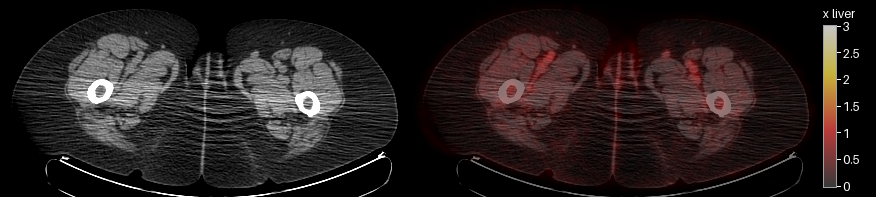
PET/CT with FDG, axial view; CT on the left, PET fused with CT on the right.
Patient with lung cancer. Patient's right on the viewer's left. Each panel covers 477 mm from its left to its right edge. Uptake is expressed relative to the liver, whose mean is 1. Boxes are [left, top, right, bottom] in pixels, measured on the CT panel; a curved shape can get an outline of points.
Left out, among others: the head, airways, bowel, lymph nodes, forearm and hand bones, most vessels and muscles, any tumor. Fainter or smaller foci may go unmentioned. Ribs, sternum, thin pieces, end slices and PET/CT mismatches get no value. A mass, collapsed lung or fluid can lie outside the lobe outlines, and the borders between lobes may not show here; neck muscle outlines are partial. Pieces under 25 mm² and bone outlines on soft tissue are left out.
Level of the upper thighs, below the pelvic bones.
| Structure | Location | Uptake |
|---|---|---|
| left gluteus maximus | [290, 123, 322, 153] | mean uptake 0.3 times the liver's |
| right gluteus maximus | [83, 114, 129, 147] | mean uptake 0.3 times the liver's |
| left femur | [295, 91, 319, 115] | mean uptake 0.4 times the liver's |
| right femur | [87, 79, 113, 103] | mean uptake 0.4 times the liver's |